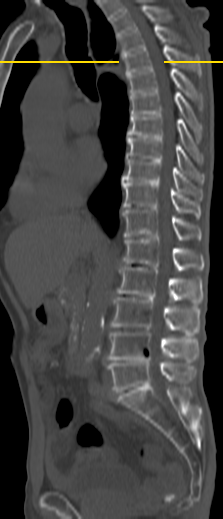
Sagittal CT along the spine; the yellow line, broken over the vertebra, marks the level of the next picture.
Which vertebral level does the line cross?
The line runs through the body of T5.
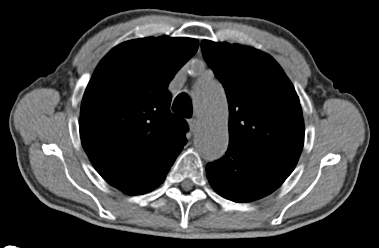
Axial CT, soft-tissue window.
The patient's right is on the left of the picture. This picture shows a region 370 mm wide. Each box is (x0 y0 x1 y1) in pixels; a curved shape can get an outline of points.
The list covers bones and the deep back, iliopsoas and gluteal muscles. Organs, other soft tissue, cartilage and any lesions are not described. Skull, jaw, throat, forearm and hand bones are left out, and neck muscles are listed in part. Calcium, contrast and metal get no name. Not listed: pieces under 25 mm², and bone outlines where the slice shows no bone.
T5 vertebra at (170 150 203 184) and outline 170,188 184,196 205,194 205,198 196,199 188,208 185,227 181,226 183,213 180,204 167,195 167,190. The part of T6 is at (153 200 163 206) and (192 190 202 193). The left 3rd rib is at (295 83 311 112). Left 4th rib: (304 128 312 152). Left 5th rib: (280 167 302 196). Left 6th rib: (202 181 249 209). Right 3rd rib: (72 74 88 104). Right 4th rib at (69 119 78 147). The right 5th rib is at (84 165 106 190). Right 6th rib at (130 177 170 204). Sternum: (173 22 216 40). Left scapula: outline 330,153 338,155 338,161 325,165 311,189 284,211 280,222 273,223 284,208 297,199 314,181 321,160. The right scapula is at outline 44,144 54,144 59,148 70,177 95,197 101,207 112,217 100,215 94,199 71,182 63,162 54,154 46,154 42,148. Left deep back muscles at (190 202 217 219). Right deep back muscles at (155 200 180 219).